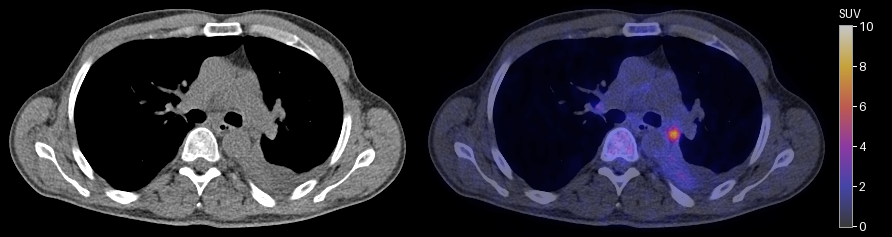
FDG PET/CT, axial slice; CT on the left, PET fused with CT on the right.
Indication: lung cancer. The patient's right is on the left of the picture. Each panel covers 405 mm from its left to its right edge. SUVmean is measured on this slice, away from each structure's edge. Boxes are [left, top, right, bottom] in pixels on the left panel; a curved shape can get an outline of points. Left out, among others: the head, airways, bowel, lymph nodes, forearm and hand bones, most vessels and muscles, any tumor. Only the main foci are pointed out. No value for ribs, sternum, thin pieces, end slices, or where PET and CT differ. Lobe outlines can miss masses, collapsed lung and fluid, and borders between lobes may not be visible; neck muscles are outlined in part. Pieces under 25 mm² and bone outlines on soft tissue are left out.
Chest.
On this slice:
Right lower lobe: [78, 124, 192, 191]; SUVmean about 0.4
Left upper lobe: [245, 36, 341, 170]; SUVmean about 0.4
Right upper lobe: [74, 36, 241, 131]; SUVmean about 0.4
Aorta: [222, 128, 250, 157] and [201, 59, 229, 86]; SUVmean about 1.2
Pulmonary artery: [210, 70, 269, 131]; SUVmean about 1.1
Left deep back muscles: [205, 179, 243, 211]; SUVmean about 0.5
Right deep back muscles: [153, 176, 195, 209]; SUVmean about 0.5
Left scapula: outline 369,149 374,153 369,164 353,170 341,182 330,189 322,200 314,202 313,200 315,196 327,187 340,181 352,169 358,156; SUVmean about 1.1
Right scapula: outline 39,142 52,149 60,169 85,189 88,192 86,195 68,181 50,159 38,154 36,144
Sternum: [204, 22, 240, 35]
Vertebra: [182, 127, 218, 161] and outline 181,169 189,170 198,176 215,170 220,174 211,177 199,194 195,182 187,175 181,174 179,172; SUVmean about 2.4
Right ribs: outline 87,64 89,66 75,96 72,120 70,120 68,104 70,103 71,88 81,68 and [74, 150, 92, 178] and [107, 192, 137, 203]
Left ribs: [291, 36, 318, 58] and outline 348,116 349,134 346,143 337,160 330,164 341,137 344,119 and [291, 181, 315, 198] and [251, 184, 272, 204]
There is a focus of increased uptake in the chest, left of the midline, next to the pulmonary artery and the aorta (peak SUV 8.1 in this picture), at [249, 127, 261, 144]. There is a focus of increased uptake in the chest, left of the midline (peak SUV 2.7 in this picture), at [259, 172, 265, 177].